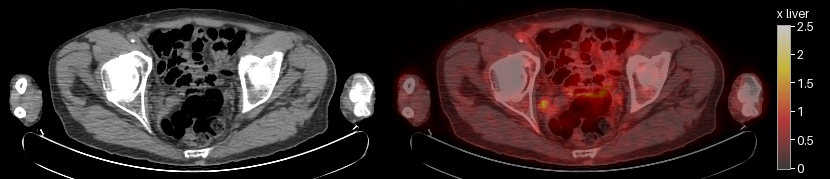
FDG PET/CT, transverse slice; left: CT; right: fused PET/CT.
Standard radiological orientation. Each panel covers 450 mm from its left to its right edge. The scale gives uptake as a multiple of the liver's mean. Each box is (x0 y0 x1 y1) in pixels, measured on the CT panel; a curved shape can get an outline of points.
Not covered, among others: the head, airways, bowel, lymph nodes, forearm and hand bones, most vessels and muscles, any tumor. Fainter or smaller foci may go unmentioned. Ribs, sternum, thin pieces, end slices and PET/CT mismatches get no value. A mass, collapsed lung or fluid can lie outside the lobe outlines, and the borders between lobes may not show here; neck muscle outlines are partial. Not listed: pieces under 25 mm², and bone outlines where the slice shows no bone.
Pelvis.
| Structure | Location | Uptake |
|---|---|---|
| left external iliac or femoral artery | (246 40 252 47) | - |
| right external iliac or femoral artery | (128 34 136 41) | - |
| left external iliac or femoral vein | (239 46 247 55) | - |
| right external iliac or femoral vein | (135 40 143 50) | - |
| left gluteus maximus | (220 107 309 152) | mean uptake 0.3 times the liver's |
| right gluteus maximus | outline 73,106 101,108 172,148 177,155 169,157 99,138 75,119 71,112 | mean uptake 0.3 times the liver's |
| left gluteus medius | (279 55 322 106) | mean uptake 0.3 times the liver's |
| right gluteus medius | (56 56 83 103) | mean uptake 0.3 times the liver's |
| left gluteus minimus | outline 295,51 304,54 297,75 278,97 270,101 286,70 289,56 | mean uptake 0.3 times the liver's |
| right gluteus minimus | (79 58 100 96) | - |
| left iliopsoas | (249 32 290 55) | mean uptake 0.3 times the liver's |
| right iliopsoas | (96 32 131 51) | mean uptake 0.4 times the liver's |
| left ilium and acetabulum | (239 52 281 111) | mean uptake 0.5 times the liver's |
| right ilium and acetabulum | (107 51 151 125) | mean uptake 0.5 times the liver's |
| coccyx or lowest sacrum | (184 148 211 156) | - |
| right femur | (101 57 138 95) | mean uptake 0.2 times the liver's |